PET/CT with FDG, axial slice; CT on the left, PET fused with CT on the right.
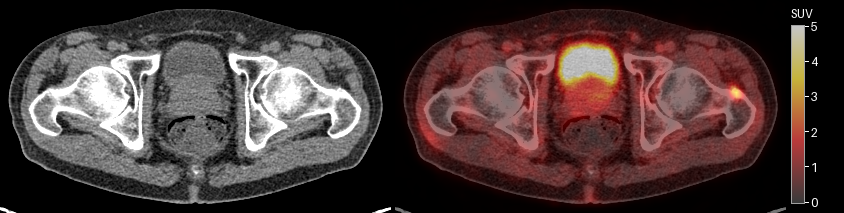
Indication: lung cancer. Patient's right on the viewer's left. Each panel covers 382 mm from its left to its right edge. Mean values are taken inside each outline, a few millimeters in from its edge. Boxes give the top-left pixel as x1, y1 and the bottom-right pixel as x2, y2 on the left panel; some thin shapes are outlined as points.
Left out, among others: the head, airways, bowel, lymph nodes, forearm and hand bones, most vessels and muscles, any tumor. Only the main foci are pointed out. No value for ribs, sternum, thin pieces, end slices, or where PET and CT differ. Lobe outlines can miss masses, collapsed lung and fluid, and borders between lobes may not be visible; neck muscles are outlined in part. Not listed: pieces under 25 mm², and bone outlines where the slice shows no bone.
The slice passes through the pelvis.
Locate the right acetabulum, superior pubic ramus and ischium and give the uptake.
At x1=100 y1=53 x2=160 y2=149; SUVmean 0.8.
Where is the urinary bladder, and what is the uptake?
At x1=162 y1=41 x2=226 y2=87; peak above SUV 5, the top of the scale.
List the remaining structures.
Right gluteus maximus: x1=38 y1=136 x2=174 y2=184; SUVmean 0.7
Right external iliac or femoral vein: x1=118 y1=42 x2=127 y2=51
Left femoral vein: x1=260 y1=44 x2=270 y2=52
Left iliopsoas: x1=285 y1=45 x2=324 y2=80; SUVmean 0.8
Left gluteus maximus: x1=212 y1=138 x2=347 y2=186; SUVmean 0.7
Left acetabulum, superior pubic ramus and ischium: x1=228 y1=53 x2=287 y2=151; SUVmean 0.8
Right external iliac or femoral artery: x1=107 y1=41 x2=117 y2=51
Left femur: x1=261 y1=66 x2=360 y2=137; SUVmean 0.6
Right femur: x1=29 y1=66 x2=128 y2=135; SUVmean 0.5
Left femoral artery: x1=271 y1=41 x2=280 y2=51
Right iliopsoas: x1=75 y1=42 x2=103 y2=60; SUVmean 0.8